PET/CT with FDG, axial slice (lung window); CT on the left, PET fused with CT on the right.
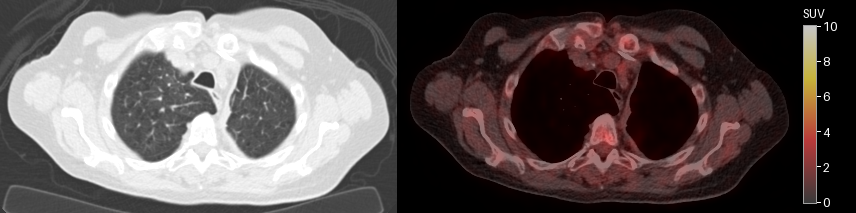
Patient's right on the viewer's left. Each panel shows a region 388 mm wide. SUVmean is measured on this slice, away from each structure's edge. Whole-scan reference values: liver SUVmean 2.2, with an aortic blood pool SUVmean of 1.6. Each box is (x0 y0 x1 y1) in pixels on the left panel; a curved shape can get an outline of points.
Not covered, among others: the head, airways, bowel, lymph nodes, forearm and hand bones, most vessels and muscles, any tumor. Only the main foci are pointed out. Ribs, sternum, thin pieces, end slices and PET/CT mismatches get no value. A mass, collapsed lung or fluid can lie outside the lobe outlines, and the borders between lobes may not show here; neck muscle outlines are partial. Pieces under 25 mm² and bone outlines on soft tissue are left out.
The slice passes through the chest.
[{"structure": "right lower lobe", "location": "(150 152 172 160)"}, {"structure": "left upper lobe", "location": "(227 64 295 158)", "uptake": "SUVmean 0.4, well below the liver"}, {"structure": "right upper lobe", "location": "(112 51 215 160)", "uptake": "SUVmean 0.4, well below the liver"}, {"structure": "left deep back muscles", "location": "(205 165 234 183)", "uptake": "SUVmean 1.3"}, {"structure": "right deep back muscles", "location": "(172 165 197 184)", "uptake": "SUVmean 1.3"}, {"structure": "left clavicle", "location": "(217 34 238 57)", "uptake": "SUVmean 2.2"}, {"structure": "right clavicle", "location": "(173 35 183 47)"}, {"structure": "left scapula", "location": "outline 323,122 334,122 337,127 326,130 319,146 308,156 306,164 311,168 310,172 301,174 295,170 287,171 276,177 275,173 282,165 297,161 317,143 319,127"}, {"structure": "right scapula", "location": "outline 65,108 80,111 84,133 101,151 117,155 123,163 121,170 108,160 101,160 95,165 85,161 90,149 75,119 62,114", "uptake": "SUVmean 1.6"}, {"structure": "vertebrae (parts of three levels)", "location": "(195 114 211 121) and (190 122 215 144) and (203 149 232 169) and (169 150 200 171) and (199 164 204 172)", "uptake": "SUVmean 2.6"}, {"structure": "right ribs", "location": "(135 40 161 52) and (105 76 117 98) and (104 118 114 138) and outline 186,143 187,147 184,152 168,166 138,169 127,161 127,159 134,159 150,164 164,161 177,153"}, {"structure": "left ribs", "location": "(250 53 277 74) and (292 85 303 103) and (296 113 305 132) and outline 290,147 285,157 268,166 255,163 242,163 235,166 232,160 221,152 243,160 258,161"}]